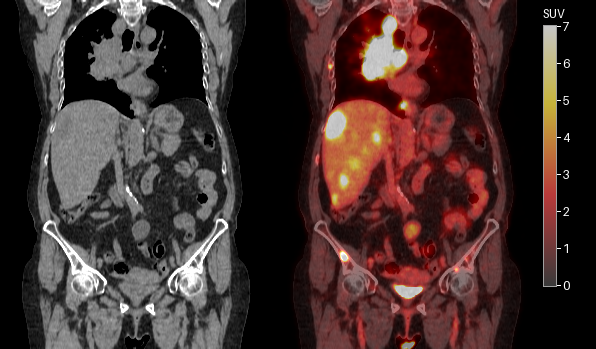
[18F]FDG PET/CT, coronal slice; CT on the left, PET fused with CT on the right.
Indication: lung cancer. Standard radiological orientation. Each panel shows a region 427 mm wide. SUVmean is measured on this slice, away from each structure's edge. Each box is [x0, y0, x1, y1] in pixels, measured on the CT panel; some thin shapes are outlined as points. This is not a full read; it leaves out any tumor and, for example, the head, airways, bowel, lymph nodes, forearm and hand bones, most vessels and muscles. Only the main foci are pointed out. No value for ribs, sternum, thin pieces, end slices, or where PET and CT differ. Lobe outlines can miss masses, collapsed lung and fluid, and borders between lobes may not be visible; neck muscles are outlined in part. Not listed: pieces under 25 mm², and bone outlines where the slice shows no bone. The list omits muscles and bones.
The plane lies in the middle of the trunk.
Structures:
Left adrenal: [150, 130, 159, 150]
Right adrenal: [116, 130, 119, 145]
Bladder: [119, 282, 157, 295]; peak above the display maximum of SUV 7
Liver: [51, 100, 119, 208]; mean SUV 3.2
Lower lobe of the left lung: [152, 67, 206, 106]; mean SUV 0.7, well below the liver
Lower lobe of the right lung: [62, 81, 132, 117]; mean SUV 0.7, well below the liver
Middle lobe of the right lung: [65, 68, 109, 85]
Upper lobe of the left lung: [146, 7, 201, 80]; mean SUV 0.7, well below the liver
Upper lobe of the right lung: [65, 9, 113, 69]; mean SUV 1.0, well below the liver
Pancreas: [161, 135, 180, 155]; mean SUV 1.5, below the liver
Stomach with its contents: [154, 103, 182, 132]; mean SUV 1.3, below the liver
Left atrium: [120, 74, 148, 95]; mean SUV 2.3, below the liver
Aorta: [129, 119, 142, 166] and [141, 28, 156, 43] and [126, 188, 136, 206]; mean SUV 2.5, below the liver
Left common iliac artery: [138, 207, 142, 211]
Left external iliac artery: [170, 256, 173, 259]
Right common iliac artery: [132, 209, 136, 218]
Right external iliac artery: [97, 258, 101, 262]
Left external iliac or femoral vein: [169, 260, 174, 267]
Right iliac or femoral vein: [98, 261, 101, 267]
IVC: [112, 144, 123, 201]; mean SUV 2.4, below the liver
Pulmonary artery: [140, 51, 153, 60] and [111, 67, 120, 73]; mean SUV 2.3, below the liver
Increased uptake in the chest, right of the midline, next to the upper lobe of the right lung and the middle lobe of the right lung covers [91, 16, 136, 80] (peak above the display maximum of SUV 7). Focal uptake in the right iliac bone, at [69, 251, 76, 260]: peak above the display maximum of SUV 7. Focal uptake in the region below the hip bones, near the midline, at [130, 342, 142, 348]: peak above the display maximum of SUV 7. A focus of increased uptake lies in the chest, near the midline, next to the lower lobe of the right lung, at [128, 102, 135, 108]; peak above the display maximum of SUV 7.
There is also increased uptake at [54, 110, 75, 139], [68, 174, 77, 188], [101, 132, 109, 143], [78, 160, 86, 167] and [62, 195, 65, 202] (highest among them: peak above the display maximum of SUV 7).